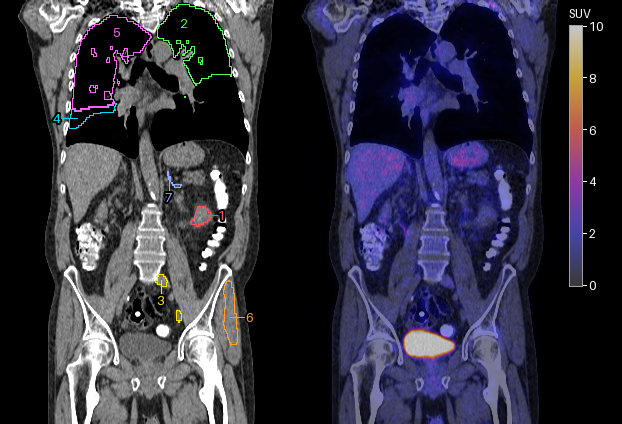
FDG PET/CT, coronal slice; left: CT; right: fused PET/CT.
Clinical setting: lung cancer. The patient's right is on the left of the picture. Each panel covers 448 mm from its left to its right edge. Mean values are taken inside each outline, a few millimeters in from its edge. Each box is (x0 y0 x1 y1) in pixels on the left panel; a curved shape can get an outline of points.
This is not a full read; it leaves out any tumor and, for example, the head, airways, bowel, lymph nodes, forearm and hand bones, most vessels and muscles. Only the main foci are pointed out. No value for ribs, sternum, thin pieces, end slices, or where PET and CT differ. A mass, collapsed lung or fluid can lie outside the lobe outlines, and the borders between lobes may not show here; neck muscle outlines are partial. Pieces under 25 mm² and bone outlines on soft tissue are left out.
The plane lies in the middle of the trunk.
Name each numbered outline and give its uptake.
1: left kidney
2: left upper lobe, SUVmean 0.5, well below the liver
3: left iliac vein
4: right middle lobe
5: right upper lobe, SUVmean 0.4, well below the liver
6: left gluteus medius, SUVmean 0.7
7: left adrenal gland
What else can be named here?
Right adrenal gland: (120 159 126 173)
Urinary bladder: (119 332 170 359); peak above SUV 10, the top of the scale
Right kidney: (97 203 105 217)
Liver: (64 143 121 222); SUVmean 2.4
Left lower lobe: (152 75 247 155); SUVmean 0.3, well below the liver
Right lower lobe: (66 111 138 157); SUVmean 0.4, well below the liver
Pancreas: (183 171 203 185); SUVmean 1.6, below the liver
Stomach: (163 141 203 166); SUVmean 2.7; within 1 cm of its outline or inside it: peak SUV 4.5 in this picture
Left atrium: (151 105 154 110)
Aorta: (139 133 158 198) and (153 41 171 61); SUVmean 1.8, below the liver
Right iliac vein: outline 132,272 135,272 135,280 133,281 132,286 131,286 129,290 127,291 126,294 123,296 123,299 121,304 121,312 119,313 119,316 117,316 116,314 117,304 118,302 120,301 120,298 124,295 125,285 127,284 127,280; SUVmean 1.0, below the liver
Portal and splenic vein: (182 171 187 175)
Pulmonary artery: outline 169,60 175,60 182,64 187,78 194,86 191,93 185,87 181,76 166,72 166,64 and (125 86 140 102); SUVmean 1.8, below the liver
Right gluteus medius: (55 283 71 361); SUVmean 0.7
Left gluteus minimus: (214 293 226 348); SUVmean 0.8
Right gluteus minimus: (69 291 82 354); SUVmean 0.7
Left iliopsoas: outline 168,238 173,238 182,251 182,256 189,270 192,290 197,298 204,294 214,274 217,274 212,294 187,324 183,322 183,315 175,299 172,283 169,279; SUVmean 0.9
Right iliopsoas: outline 127,227 132,233 130,267 126,284 112,310 110,318 106,322 90,305 82,294 81,289 87,295 102,296 104,294 106,270 112,255 119,245 120,236; SUVmean 0.9
Left ilium and acetabulum: outline 220,265 228,266 231,270 231,275 222,283 215,298 210,317 212,337 210,335 208,337 197,337 191,342 186,342 182,347 182,359 178,359 178,341 183,330 204,309 205,304 213,294 218,280; SUVmean 1.1
Left pubic bone: (157 375 165 387)
Right ilium and acetabulum: outline 70,265 74,266 76,284 81,294 88,302 88,305 107,325 115,343 118,363 114,363 114,356 102,342 86,342 83,339 86,323 82,306 70,281 64,275 66,268; SUVmean 1.1
Right pubic bone: (131 377 138 389)
Right clavicle: (75 0 86 5)
Left femur: (187 336 226 423); SUVmean 0.6
Right femur: (66 340 110 423); SUVmean 0.6
Right humerus: (39 0 59 23); SUVmean 0.5
Left scapula: (221 0 245 14); SUVmean 0.9
Right scapula: (50 4 83 33); SUVmean 1.0
Vertebrae (parts of six levels): (134 0 140 1) and (120 0 172 18) and (141 19 157 31) and (139 210 162 230) and (134 236 164 254) and (134 261 163 280); SUVmean 1.6
Right ribs: (87 19 98 25) and (75 34 81 42) and (70 53 74 61) and (69 69 72 78) and (69 83 72 91) and (66 101 70 113) and (63 122 67 136) and (61 150 64 162) and (61 184 63 192)
Left ribs: (195 2 204 7) and (161 11 163 18) and (215 15 220 22) and (224 30 229 38) and (229 49 233 57) and (232 69 236 78) and (238 92 243 102) and (244 120 250 130) and (246 152 250 164) and (242 184 245 194)
There is a focus of increased uptake in the lower neck, left of the midline, next to a left rib and the left upper lobe (peak SUV 3.8 in this picture), at (204 2 209 7).